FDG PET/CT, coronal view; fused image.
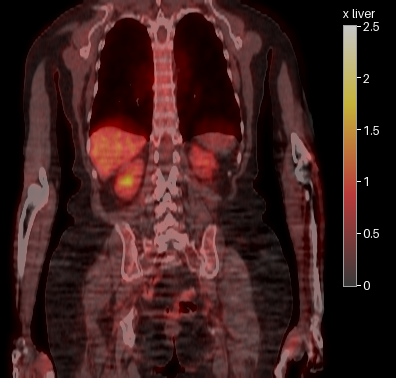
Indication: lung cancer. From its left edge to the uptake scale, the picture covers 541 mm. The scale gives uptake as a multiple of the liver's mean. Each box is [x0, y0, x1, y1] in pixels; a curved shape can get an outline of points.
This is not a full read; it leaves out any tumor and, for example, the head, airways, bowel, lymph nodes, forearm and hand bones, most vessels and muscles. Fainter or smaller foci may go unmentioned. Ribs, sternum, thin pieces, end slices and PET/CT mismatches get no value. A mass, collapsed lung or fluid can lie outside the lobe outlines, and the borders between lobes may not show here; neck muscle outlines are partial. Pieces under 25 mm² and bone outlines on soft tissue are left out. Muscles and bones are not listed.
The plane lies in the back part of the trunk.
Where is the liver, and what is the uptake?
At [91, 128, 144, 180]; mean uptake on this slice 1.0 times the whole liver's mean.
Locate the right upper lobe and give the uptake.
At [99, 19, 150, 71]; mean uptake 0.2 times the liver's.
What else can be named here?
Spleen: [197, 134, 235, 155]; mean uptake 0.5 times the liver's
Right kidney: [115, 159, 144, 199]; mean uptake 1.1 times the liver's
Left upper lobe: [177, 12, 214, 33]
Left lower lobe: [174, 28, 240, 140]; mean uptake 0.2 times the liver's
Right lower lobe: [90, 44, 153, 140]; mean uptake 0.3 times the liver's
Aorta: [178, 66, 182, 77]
Left kidney: [188, 147, 215, 177]